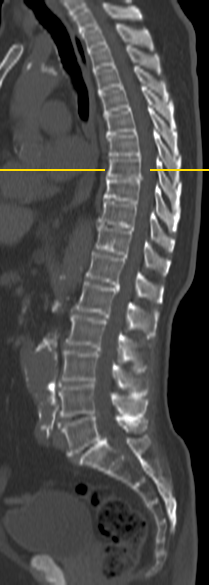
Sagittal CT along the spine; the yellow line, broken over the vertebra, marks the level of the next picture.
The line crosses the T8 vertebral body.
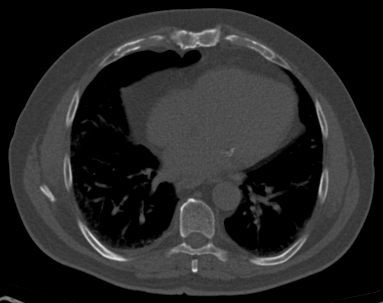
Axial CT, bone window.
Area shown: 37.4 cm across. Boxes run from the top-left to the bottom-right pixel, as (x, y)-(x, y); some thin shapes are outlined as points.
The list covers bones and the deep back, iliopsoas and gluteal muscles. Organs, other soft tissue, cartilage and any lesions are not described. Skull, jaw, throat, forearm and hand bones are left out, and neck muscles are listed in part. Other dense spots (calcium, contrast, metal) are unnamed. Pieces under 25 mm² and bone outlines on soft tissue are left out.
Anatomy:
Part of T7: (191, 259)-(197, 272)
T8: (179, 199)-(214, 238) and (165, 242)-(227, 260)
Left rib 5: outline (251, 41) (257, 42) (277, 54) (291, 69) (265, 58) (258, 50) (250, 47)
Left rib 6: (316, 101)-(327, 138)
Left rib 7: (319, 168)-(327, 203)
Left rib 8: outline (304, 236) (306, 238) (297, 251) (281, 263) (256, 264) (250, 261) (251, 258) (274, 258) (281, 255)
Right rib 5: outline (128, 42) (135, 42) (135, 49) (128, 50) (104, 66) (99, 66) (108, 54)
Right rib 6: (67, 91)-(78, 127)
Right rib 7: (64, 156)-(72, 190)
Right rib 8: outline (79, 222) (107, 250) (130, 260) (114, 260) (102, 255) (87, 240)
Sternum: (181, 31)-(204, 48)
Right scapula: (41, 186)-(53, 200)
Left paraspinal muscles: (201, 258)-(244, 277)
Right paraspinal muscles: (144, 255)-(189, 272)